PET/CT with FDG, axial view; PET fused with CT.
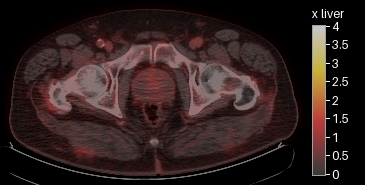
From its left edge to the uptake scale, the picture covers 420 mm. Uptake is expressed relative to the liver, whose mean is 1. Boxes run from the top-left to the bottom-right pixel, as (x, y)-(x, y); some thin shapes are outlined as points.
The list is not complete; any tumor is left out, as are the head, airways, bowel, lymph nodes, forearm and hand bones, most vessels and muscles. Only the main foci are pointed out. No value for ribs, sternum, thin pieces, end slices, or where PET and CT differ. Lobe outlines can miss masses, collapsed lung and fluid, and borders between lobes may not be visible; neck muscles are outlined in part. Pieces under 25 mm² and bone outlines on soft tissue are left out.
Pelvic level.
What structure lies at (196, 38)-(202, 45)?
Left femoral artery.
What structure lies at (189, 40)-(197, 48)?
Left femoral vein.
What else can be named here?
Left gluteus maximus: (171, 106)-(269, 156); mean uptake 0.2 times the liver's
Right hip bone: outline (133, 45) (149, 45) (151, 55) (141, 58) (118, 76) (117, 105) (121, 114) (119, 117) (92, 105) (87, 99) (110, 88) (111, 77) (101, 65) (119, 58); mean uptake 0.4 times the liver's
Right femur: (49, 64)-(107, 110); mean uptake 0.2 times the liver's
Right gluteus maximus: (43, 114)-(137, 159); mean uptake 0.2 times the liver's
Coccyx or lowest sacrum: (150, 139)-(157, 144)
Left hip bone: outline (164, 43) (171, 44) (193, 64) (202, 64) (201, 68) (194, 65) (192, 68) (195, 72) (194, 81) (197, 85) (219, 96) (195, 114) (189, 114) (191, 93) (187, 66) (182, 63) (179, 67) (173, 67) (164, 60) (154, 60) (155, 48) (158, 44); mean uptake 0.4 times the liver's
Left femur: (199, 63)-(259, 109); mean uptake 0.2 times the liver's
Right femoral vein: (105, 42)-(112, 51)
Right iliopsoas: (72, 46)-(92, 61); mean uptake 0.3 times the liver's
Right femoral artery: (96, 40)-(103, 47)
Left iliopsoas: (208, 44)-(235, 68); mean uptake 0.3 times the liver's